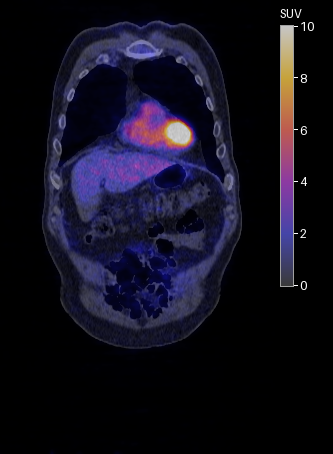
[18F]FDG PET/CT, coronal view; fused image.
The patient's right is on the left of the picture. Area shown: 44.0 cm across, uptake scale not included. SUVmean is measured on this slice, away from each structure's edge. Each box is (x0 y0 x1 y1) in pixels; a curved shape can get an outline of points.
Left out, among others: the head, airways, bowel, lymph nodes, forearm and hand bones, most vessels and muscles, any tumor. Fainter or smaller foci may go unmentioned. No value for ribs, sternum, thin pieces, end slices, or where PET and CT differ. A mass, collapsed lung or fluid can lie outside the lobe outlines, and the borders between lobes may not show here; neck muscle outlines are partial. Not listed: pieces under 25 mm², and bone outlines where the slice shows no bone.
The plane lies in the front part of the trunk.
Outlined structures:
- Liver: (71 150 173 220); SUVmean about 2.3
- Right lower lobe: outline 83,135 96,136 90,142 76,149 70,157 65,158 60,164 62,143; SUVmean about 0.2
- Right middle lobe: (62 83 124 142); SUVmean about 0.3
- Left upper lobe: outline 163,58 173,58 175,64 187,69 202,92 204,106 211,116 214,155 221,167 223,179 207,168 207,161 203,155 202,141 195,129 172,113 157,98 142,91 134,76 140,64 149,64; SUVmean about 0.3
- Right upper lobe: (81 66 125 112); SUVmean about 0.3
- Stomach: (153 163 187 188); SUVmean about 0.9
- Myocardium: (172 122 193 147); over SUV 10, where the scale ends
- Right ventricle: (126 103 182 155); SUVmean about 4.5
- Sternum: (126 39 158 59)
- Right ribs: (97 54 104 61) and (79 69 87 78) and (67 90 74 100) and (59 114 64 127) and (53 139 61 153) and (50 173 58 187)
- Left ribs: (175 56 187 65) and (194 75 201 85) and (205 98 212 110) and (213 122 218 136) and (215 144 224 158) and (226 174 232 188)